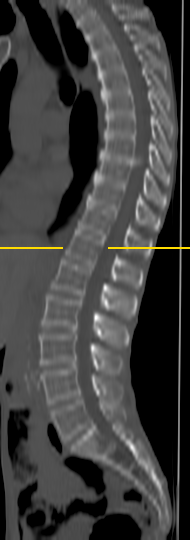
The yellow line on this side view shows where the following axial slice lies.
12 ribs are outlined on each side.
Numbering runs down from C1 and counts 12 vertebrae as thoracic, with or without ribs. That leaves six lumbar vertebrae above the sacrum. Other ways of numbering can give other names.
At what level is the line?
The line crosses the L1 vertebral body.
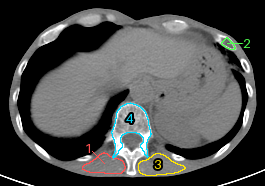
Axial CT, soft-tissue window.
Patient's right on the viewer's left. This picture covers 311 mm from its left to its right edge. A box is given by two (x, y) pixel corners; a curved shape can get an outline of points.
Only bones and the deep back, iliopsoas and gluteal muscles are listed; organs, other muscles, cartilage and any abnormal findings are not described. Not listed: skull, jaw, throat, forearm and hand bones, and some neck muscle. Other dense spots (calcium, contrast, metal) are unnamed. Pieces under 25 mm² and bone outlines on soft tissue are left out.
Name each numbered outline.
1: right deep back muscles
2: left 7th rib
3: left deep back muscles
4: L1 vertebra
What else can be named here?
Part of T12: (119, 148)-(143, 174)
Left 8th rib: (241, 59)-(249, 71)
Left 9th rib: (246, 84)-(251, 95)
Left 10th rib: (243, 110)-(248, 124)
Left 11th rib: (216, 144)-(229, 156)
Left 12th rib: (172, 154)-(184, 159)
Right 8th rib: (19, 61)-(26, 74)
Right 9th rib: (13, 88)-(18, 101)
Right 10th rib: (16, 115)-(21, 130)
Right 11th rib: (35, 144)-(48, 157)
Right 12th rib: (77, 156)-(90, 160)